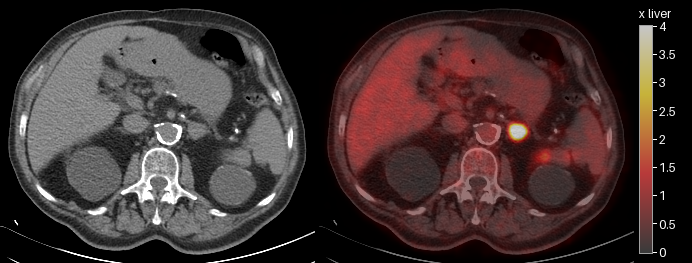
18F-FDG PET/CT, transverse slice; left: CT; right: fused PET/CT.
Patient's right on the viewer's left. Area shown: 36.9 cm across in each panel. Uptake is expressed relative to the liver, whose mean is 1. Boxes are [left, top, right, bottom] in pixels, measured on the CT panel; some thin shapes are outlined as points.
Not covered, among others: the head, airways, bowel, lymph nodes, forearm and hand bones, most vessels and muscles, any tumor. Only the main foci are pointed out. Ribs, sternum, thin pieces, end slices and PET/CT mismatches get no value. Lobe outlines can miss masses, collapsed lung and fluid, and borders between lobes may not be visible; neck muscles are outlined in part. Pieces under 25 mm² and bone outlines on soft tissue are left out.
Abdominal level.
The left adrenal gland is at [187, 120, 206, 139]. The right adrenal gland is at [119, 128, 125, 133]. Gallbladder at [102, 67, 109, 77]. Left kidney at [240, 172, 252, 196]. Liver outline 115,26 147,26 160,33 172,34 184,50 144,56 141,54 143,39 126,36 114,55 105,52 101,56 104,66 97,80 97,90 112,102 118,103 118,115 104,128 61,148 45,165 37,171 34,170 28,154 28,125 39,91 61,58 75,43 89,33: mean uptake on this slice 1.0 times the whole liver's mean. Pancreas at [153, 79, 175, 93]. The spleen is at [247, 108, 286, 173] and [229, 148, 250, 165], mean uptake 0.6 times the liver's. Stomach, [115, 42, 230, 119], mean uptake 0.7 times the liver's; in or next to it: peak uptake 2.6 times the liver's mean. The aorta is at [156, 121, 179, 143], mean uptake 0.9 times the liver's. Inferior vena cava, [123, 114, 147, 132], mean uptake 0.7 times the liver's. Portal and splenic vein at [128, 96, 142, 107]. Left deep back muscles [164, 200, 225, 237]: mean uptake 0.4 times the liver's. The right deep back muscles are at [91, 200, 149, 233], mean uptake 0.3 times the liver's. Left psoas at [182, 158, 191, 185]. The right psoas is at [126, 157, 137, 181]. Vertebrae (parts of two levels) outline 155,148 166,149 174,155 177,162 177,184 195,198 182,195 172,203 170,192 165,189 168,181 162,176 152,176 149,179 150,188 141,202 136,192 121,193 141,179 144,157 and [145, 192, 152, 198] and [162, 193, 169, 202] and [153, 210, 159, 224]: mean uptake 0.7 times the liver's. Right ribs at [20, 116, 25, 135] and [37, 185, 54, 201] and [88, 208, 105, 214]. Left ribs: [273, 92, 281, 104] and [288, 129, 292, 147] and [259, 194, 274, 206] and [210, 210, 225, 215].